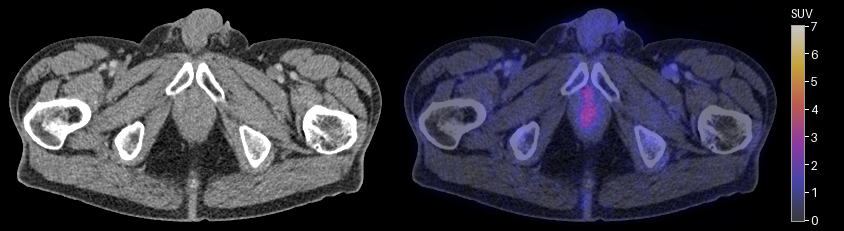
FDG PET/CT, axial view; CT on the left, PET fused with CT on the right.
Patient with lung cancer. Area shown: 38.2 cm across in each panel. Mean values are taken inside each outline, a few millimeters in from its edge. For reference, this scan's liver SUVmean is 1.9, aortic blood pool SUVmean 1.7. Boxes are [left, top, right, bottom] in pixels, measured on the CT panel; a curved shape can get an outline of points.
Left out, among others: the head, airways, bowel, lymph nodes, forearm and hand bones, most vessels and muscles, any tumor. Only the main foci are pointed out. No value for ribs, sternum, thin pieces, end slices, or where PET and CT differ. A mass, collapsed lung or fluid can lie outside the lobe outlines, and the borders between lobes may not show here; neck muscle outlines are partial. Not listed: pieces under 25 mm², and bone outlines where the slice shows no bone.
Pelvis.
Left gluteus maximus [207, 157, 346, 207]: mean SUV 0.3. The right gluteus maximus is at [31, 151, 175, 207], mean SUV 0.3. Left iliopsoas muscle [293, 85, 318, 107]: mean SUV 0.4. Right iliopsoas muscle, [68, 72, 101, 96], mean SUV 0.5. Left ischium [239, 125, 269, 167]: mean SUV 1.0. Left pubis [196, 63, 224, 105]: mean SUV 0.9. Right ischium, [115, 122, 143, 159], mean SUV 0.9. Right pubis, [165, 63, 192, 96], mean SUV 1.2. Left femur [303, 105, 357, 154]: mean SUV 0.3. Right femur [24, 98, 90, 148]: mean SUV 0.3.